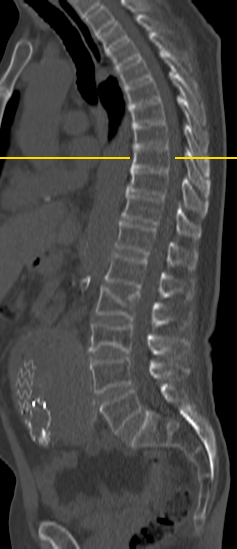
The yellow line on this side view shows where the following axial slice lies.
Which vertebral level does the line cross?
The slice is at T9.
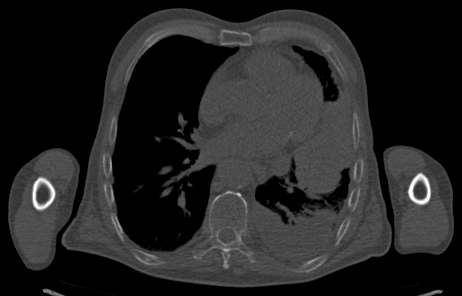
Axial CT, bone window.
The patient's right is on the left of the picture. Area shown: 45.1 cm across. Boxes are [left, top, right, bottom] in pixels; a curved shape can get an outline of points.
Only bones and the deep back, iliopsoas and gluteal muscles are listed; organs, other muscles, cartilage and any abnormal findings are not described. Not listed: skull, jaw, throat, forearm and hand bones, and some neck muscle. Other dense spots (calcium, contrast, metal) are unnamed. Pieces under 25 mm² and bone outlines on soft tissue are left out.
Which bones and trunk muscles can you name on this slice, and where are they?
| Structure | Location |
|---|---|
| part of T8 | [222, 251, 229, 267] |
| T9 vertebra | [193, 191, 254, 261] |
| left 4th rib | [325, 49, 345, 77] |
| left 5th rib | [353, 115, 358, 147] |
| left 6th rib | [354, 159, 362, 181] |
| left 7th rib | [348, 189, 358, 209] |
| left 8th rib | [336, 218, 349, 243] |
| left 9th rib | [295, 256, 324, 272] |
| right 4th rib | [125, 47, 145, 83] |
| right 5th rib | [109, 117, 116, 144] |
| right 6th rib | [104, 154, 111, 176] |
| right 7th rib | [105, 184, 113, 205] |
| right 8th rib | [111, 214, 123, 239] |
| right 9th rib | [134, 251, 163, 264] |
| sternum | [217, 30, 253, 45] |
| left humerus | [408, 172, 431, 205] |
| right humerus | [32, 176, 55, 211] |
| left deep back muscles | [231, 254, 270, 272] |
| right deep back muscles | [184, 251, 220, 267] |